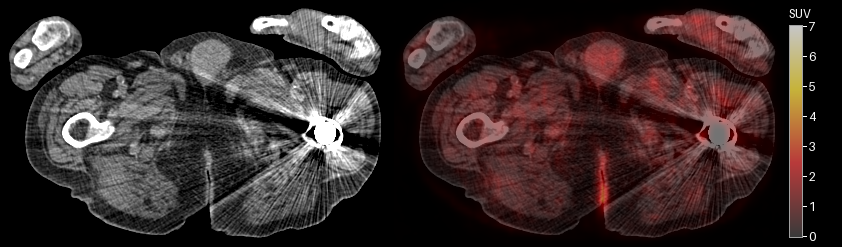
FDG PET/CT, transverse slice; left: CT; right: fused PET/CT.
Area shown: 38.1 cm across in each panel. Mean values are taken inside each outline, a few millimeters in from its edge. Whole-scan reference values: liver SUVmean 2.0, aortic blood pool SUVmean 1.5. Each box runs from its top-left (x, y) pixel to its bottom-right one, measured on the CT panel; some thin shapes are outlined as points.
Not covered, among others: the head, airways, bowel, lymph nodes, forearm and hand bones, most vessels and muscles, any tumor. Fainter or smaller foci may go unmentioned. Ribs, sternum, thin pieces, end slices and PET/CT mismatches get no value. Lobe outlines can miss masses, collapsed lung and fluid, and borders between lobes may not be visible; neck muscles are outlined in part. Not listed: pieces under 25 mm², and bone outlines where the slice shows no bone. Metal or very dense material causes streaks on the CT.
Upper thighs.
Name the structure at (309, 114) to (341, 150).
Left femur, SUVmean 0.4.
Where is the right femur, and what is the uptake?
At (62, 112) to (112, 147); SUVmean 1.0.
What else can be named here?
Right gluteus maximus: (92, 156) to (174, 213); SUVmean 0.8
Left gluteus maximus: (249, 164) to (311, 220); SUVmean 0.7